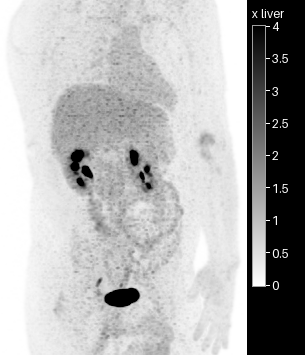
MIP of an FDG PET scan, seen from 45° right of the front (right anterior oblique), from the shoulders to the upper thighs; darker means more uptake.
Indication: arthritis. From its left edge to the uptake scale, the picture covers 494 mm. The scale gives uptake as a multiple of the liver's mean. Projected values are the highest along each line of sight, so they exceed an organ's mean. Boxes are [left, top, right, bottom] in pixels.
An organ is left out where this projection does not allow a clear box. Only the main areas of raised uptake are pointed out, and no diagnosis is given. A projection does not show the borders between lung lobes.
[{"structure": "heart", "location": "[108, 59, 179, 111]", "uptake": "peak uptake 1.8 times the liver's mean"}, {"structure": "liver", "location": "[48, 80, 170, 178]", "uptake": "projected value about 1.4 x the liver's mean"}, {"structure": "left kidney", "location": "[122, 138, 162, 201]", "uptake": "peak over 4 x liver, where the scale ends"}, {"structure": "right kidney", "location": "[61, 138, 102, 198]", "uptake": "peak over 4 x liver, where the scale ends"}, {"structure": "urinary bladder", "location": "[99, 283, 143, 309]", "uptake": "peak over 4 x liver, where the scale ends"}]